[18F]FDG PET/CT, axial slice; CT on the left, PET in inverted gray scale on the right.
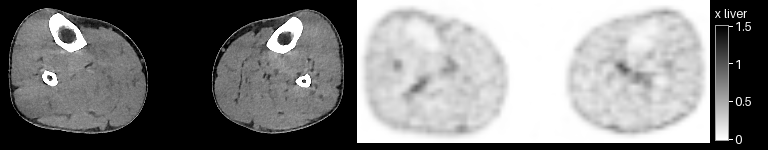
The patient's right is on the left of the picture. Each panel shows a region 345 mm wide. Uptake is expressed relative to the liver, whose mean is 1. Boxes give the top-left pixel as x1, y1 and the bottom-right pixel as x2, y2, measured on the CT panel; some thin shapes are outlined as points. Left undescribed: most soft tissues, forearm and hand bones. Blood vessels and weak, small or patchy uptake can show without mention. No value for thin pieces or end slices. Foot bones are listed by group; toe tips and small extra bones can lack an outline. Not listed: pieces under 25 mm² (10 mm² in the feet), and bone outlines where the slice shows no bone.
Lower legs.
Left fibula at x1=297 y1=73 x2=311 y2=88. Right fibula at x1=42 y1=70 x2=58 y2=86. Left tibia, x1=267 y1=16 x2=303 y2=54, mean uptake 0.1 times the liver's. Right tibia, x1=48 y1=13 x2=85 y2=52, mean uptake 0.1 times the liver's.